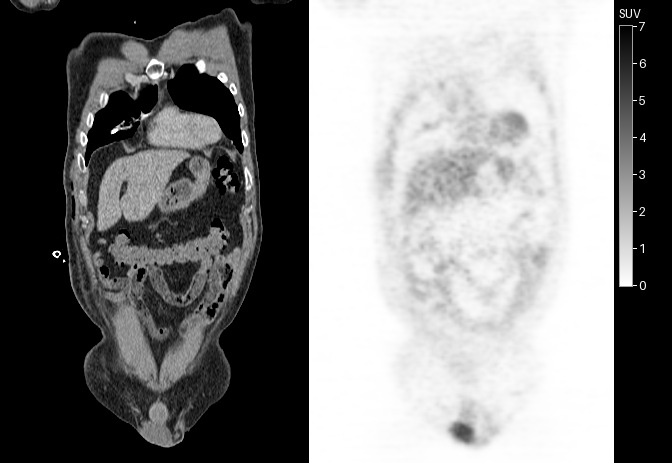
[18F]FDG PET/CT, coronal view; CT on the left, PET in inverted gray scale on the right.
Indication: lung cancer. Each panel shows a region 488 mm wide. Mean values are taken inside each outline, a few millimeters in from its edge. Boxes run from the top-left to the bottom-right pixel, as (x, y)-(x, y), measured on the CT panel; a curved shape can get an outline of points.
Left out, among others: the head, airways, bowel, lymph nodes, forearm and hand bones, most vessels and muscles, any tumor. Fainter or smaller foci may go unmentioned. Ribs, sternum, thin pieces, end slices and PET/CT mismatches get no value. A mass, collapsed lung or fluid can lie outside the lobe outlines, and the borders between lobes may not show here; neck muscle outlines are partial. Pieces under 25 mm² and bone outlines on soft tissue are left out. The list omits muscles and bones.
The plane lies in the front part of the trunk.
| Structure | Location | Uptake |
|---|---|---|
| liver | (96, 150)-(189, 230) | SUVmean about 2.0 |
| right middle lobe | (85, 112)-(139, 158) | SUVmean about 0.6 |
| left upper lobe | (167, 64)-(241, 151) | SUVmean about 0.3 |
| right upper lobe | (97, 86)-(156, 113) | - |
| stomach | (156, 156)-(209, 213) | SUVmean about 1.2 |
| myocardium | (185, 112)-(222, 145) | SUVmean about 2.1 |
| left ventricle | (193, 118)-(217, 140) | SUVmean about 2.3 |
| right ventricle | (146, 105)-(200, 149) | SUVmean about 1.4 |
There is also increased uptake at (145, 424)-(161, 440) (peak SUV 5.0 in this picture), outside the named organs.